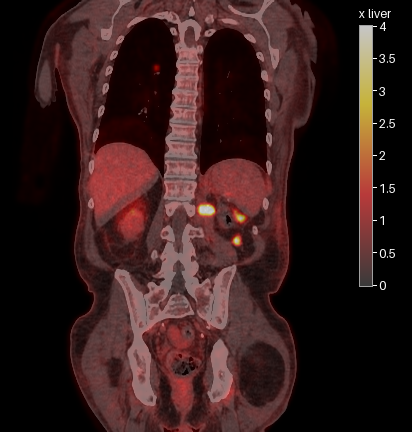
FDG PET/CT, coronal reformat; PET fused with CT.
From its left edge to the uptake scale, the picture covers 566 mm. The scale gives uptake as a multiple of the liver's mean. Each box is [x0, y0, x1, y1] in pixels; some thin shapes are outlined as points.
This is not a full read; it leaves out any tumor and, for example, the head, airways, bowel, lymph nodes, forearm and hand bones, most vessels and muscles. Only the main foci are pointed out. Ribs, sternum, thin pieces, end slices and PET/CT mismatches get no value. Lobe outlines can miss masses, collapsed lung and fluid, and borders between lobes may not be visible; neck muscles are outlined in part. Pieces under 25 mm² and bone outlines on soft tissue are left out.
The plane lies in the back part of the trunk.
Right kidney at [121, 211, 144, 239]. The liver is at [91, 144, 157, 226], here 1.0 times the whole liver's mean. Left lower lobe [201, 38, 265, 173]: mean uptake 0.2 times the liver's. Right lower lobe [96, 54, 174, 175]: mean uptake 0.3 times the liver's. Left upper lobe at outline 225,29 240,35 247,44 244,41 232,39 231,37 211,40 217,32 224,31. The right upper lobe is at [115, 19, 173, 68], mean uptake 0.2 times the liver's. The spleen is at [212, 160, 263, 217], mean uptake 0.8 times the liver's. Left deep back muscles [195, 0, 214, 24] and [201, 253, 210, 261]: mean uptake 0.5 times the liver's. Right deep back muscles [166, 0, 188, 21]: mean uptake 0.5 times the liver's. Left gluteus maximus [252, 313, 281, 349] and [236, 404, 257, 425]: mean uptake 0.4 times the liver's. Right gluteus maximus, [83, 319, 121, 428], mean uptake 0.4 times the liver's. Left gluteus medius, [229, 275, 253, 343], mean uptake 0.3 times the liver's. Right gluteus medius, [103, 281, 126, 350], mean uptake 0.4 times the liver's. The left psoas is at [199, 209, 206, 222] and [199, 196, 204, 203]. Right psoas, [148, 202, 162, 248], mean uptake 0.4 times the liver's. Left hip bone [208, 340, 232, 402]: mean uptake 0.5 times the liver's. Left ilium [209, 265, 235, 328]: mean uptake 0.5 times the liver's. The right hip bone is at outline 116,269 125,269 128,272 130,279 144,299 145,324 148,328 142,332 140,339 149,351 148,378 150,389 155,395 154,405 145,405 141,402 132,386 133,372 129,350 132,348 136,337 131,323 126,293 115,277, mean uptake 0.5 times the liver's. The sacrum is at [145, 281, 195, 327] and [186, 278, 213, 323], mean uptake 0.5 times the liver's. The left scapula is at outline 264,0 273,0 272,2 267,6 267,8 266,8 262,13 262,17 261,18 261,20 262,21 262,24 267,31 267,34 269,38 269,44 270,46 273,48 277,48 278,50 278,62 276,64 276,66 275,66 274,68 273,66 273,64 271,61 271,57 270,56 270,53 269,52 269,48 268,47 268,35 266,33 266,31 261,24 261,23 259,22 256,18 253,18 252,17 247,17 246,15 240,15 239,14 235,14 235,13 233,12 233,10 232,9 232,7 233,7 233,9 234,10 237,10 238,12 245,12 245,14 246,15 251,15 252,13 256,13 259,11 259,10 263,5 263,1, mean uptake 0.4 times the liver's. Right scapula, outline 119,0 131,0 124,3 115,13 110,37 108,40 105,40 101,36 101,29 107,29 110,27 112,18 119,6, mean uptake 0.5 times the liver's. The vertebrae (parts of 16 levels) are at [189, 7, 193, 15] and outline 169,12 175,13 180,23 194,21 199,26 199,30 192,25 179,27 178,22 170,21 and [206, 15, 212, 22] and [179, 28, 185, 46] and [194, 29, 199, 39] and [177, 48, 197, 62] and [178, 64, 197, 77] and [177, 78, 197, 93] and [175, 92, 196, 107] and [173, 107, 195, 123] and [169, 124, 195, 140] and [168, 142, 194, 157] and [164, 161, 195, 178] and [165, 180, 194, 200] and [165, 202, 178, 214] and [186, 204, 195, 216] and outline 187,224 194,228 203,228 204,235 195,235 192,238 190,236 184,254 181,236 and [160, 226, 174, 241] and [161, 242, 195, 273] and [171, 243, 173, 249] and [150, 250, 156, 258] and outline 195,261 197,262 197,271 192,275 193,280 190,285 189,283 187,285 186,280 181,272 185,272 187,275 189,275 and [154, 262, 175, 282], mean uptake 0.6 times the liver's. The right ribs are at [150, 12, 168, 20] and [128, 16, 146, 25] and [170, 28, 176, 34] and [117, 37, 124, 43] and [175, 44, 179, 52] and [110, 51, 117, 59] and [106, 66, 112, 74] and [103, 83, 108, 93] and [98, 105, 104, 116] and [93, 129, 98, 141] and [89, 161, 93, 172] and [89, 198, 92, 207]. The left ribs are at [224, 19, 233, 22] and [205, 29, 213, 36] and [244, 34, 254, 41] and [198, 45, 202, 52] and [257, 51, 262, 61] and [262, 70, 267, 80] and [264, 89, 269, 99] and [265, 108, 270, 121] and [266, 132, 271, 144] and [266, 161, 271, 173] and [263, 198, 267, 208] and [253, 226, 256, 233].
There is also increased uptake at [233, 237, 239, 244] (peak above 4 times the liver's mean, the top of the scale), outside the named organs. Uptake is also increased at [198, 205, 214, 214] and [235, 211, 244, 222] (highest among them: peak above 4 times the liver's mean, the top of the scale).